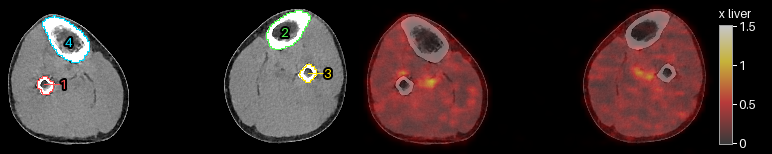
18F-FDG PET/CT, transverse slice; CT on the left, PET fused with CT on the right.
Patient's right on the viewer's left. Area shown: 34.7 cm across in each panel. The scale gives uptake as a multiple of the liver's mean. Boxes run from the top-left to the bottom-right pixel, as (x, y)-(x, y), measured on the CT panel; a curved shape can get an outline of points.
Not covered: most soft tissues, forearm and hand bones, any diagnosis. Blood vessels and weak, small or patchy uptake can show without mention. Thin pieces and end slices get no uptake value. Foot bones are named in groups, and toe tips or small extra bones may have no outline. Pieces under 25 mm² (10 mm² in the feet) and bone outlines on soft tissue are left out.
Lower legs.
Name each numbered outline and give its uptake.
1: right fibula, mean uptake 0.1 times the liver's
2: left tibia, mean uptake 0.1 times the liver's
3: left fibula, mean uptake 0.1 times the liver's
4: right tibia, mean uptake 0.1 times the liver's